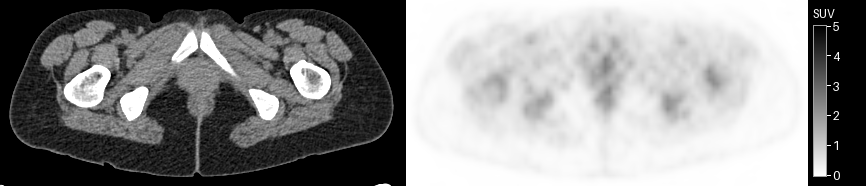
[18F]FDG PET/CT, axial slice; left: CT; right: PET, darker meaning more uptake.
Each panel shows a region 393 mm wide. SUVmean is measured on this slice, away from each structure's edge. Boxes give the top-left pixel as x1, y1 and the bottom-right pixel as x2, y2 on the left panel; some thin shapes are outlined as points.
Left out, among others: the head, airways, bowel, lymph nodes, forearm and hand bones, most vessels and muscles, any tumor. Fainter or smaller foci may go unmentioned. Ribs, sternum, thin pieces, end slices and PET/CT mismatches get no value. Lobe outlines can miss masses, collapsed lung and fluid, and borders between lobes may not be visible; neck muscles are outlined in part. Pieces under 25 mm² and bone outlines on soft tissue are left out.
The slice passes through the pelvis.
| Structure | Location | Uptake |
|---|---|---|
| left gluteus maximus | x1=233 y1=104 x2=329 y2=146 | SUVmean 0.4 |
| right gluteus maximus | x1=64 y1=108 x2=162 y2=143 | SUVmean 0.5 |
| left iliopsoas | x1=286 y1=47 x2=303 y2=61 | - |
| right iliopsoas | x1=93 y1=44 x2=115 y2=64 | SUVmean 0.7 |
| left ischium | x1=249 y1=88 x2=277 y2=119 | SUVmean 1.7 |
| left pubic bone | outline 203,31 208,33 218,52 225,57 234,71 234,76 201,49 | SUVmean 1.4 |
| right ischium | x1=121 y1=87 x2=148 y2=119 | SUVmean 1.5 |
| right pubic bone | x1=172 y1=31 x2=197 y2=63 | SUVmean 1.4 |
| left femur | x1=290 y1=60 x2=330 y2=99 | SUVmean 1.4 |
| right femur | x1=64 y1=65 x2=110 y2=107 | SUVmean 1.3 |